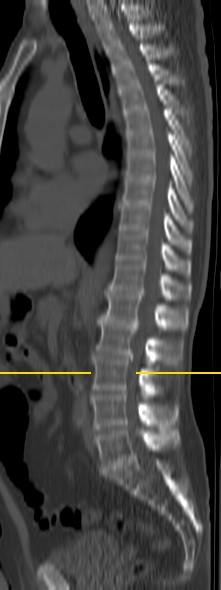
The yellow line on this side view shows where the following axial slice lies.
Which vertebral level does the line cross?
Level: L3.
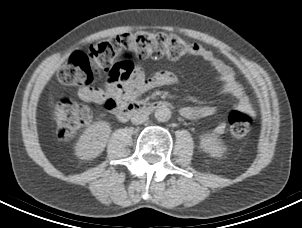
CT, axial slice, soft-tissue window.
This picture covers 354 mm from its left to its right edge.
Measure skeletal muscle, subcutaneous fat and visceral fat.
Subcutaneous fat: 154 cm²
Skeletal muscle: 142 cm², mean density 23 HU
Visceral fat: 155 cm²